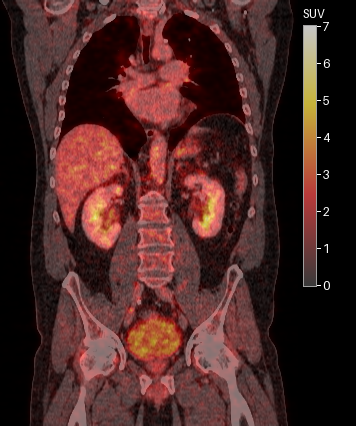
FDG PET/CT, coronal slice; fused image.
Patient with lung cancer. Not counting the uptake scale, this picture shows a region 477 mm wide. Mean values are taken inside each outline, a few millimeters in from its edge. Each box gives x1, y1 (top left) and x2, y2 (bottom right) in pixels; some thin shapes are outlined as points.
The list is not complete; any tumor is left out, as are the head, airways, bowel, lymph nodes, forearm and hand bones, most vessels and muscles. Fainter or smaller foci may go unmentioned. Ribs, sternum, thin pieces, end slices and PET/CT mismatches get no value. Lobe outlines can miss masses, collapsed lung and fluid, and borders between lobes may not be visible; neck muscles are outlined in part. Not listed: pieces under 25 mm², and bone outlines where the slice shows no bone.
The plane lies in the middle of the trunk.
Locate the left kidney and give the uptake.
At x1=184 y1=175 x2=224 y2=237; SUVmean 2.9, above the liver.
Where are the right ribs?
At x1=103 y1=15 x2=114 y2=23 and x1=82 y1=34 x2=90 y2=40 and x1=73 y1=51 x2=79 y2=57 and x1=67 y1=66 x2=71 y2=74 and x1=62 y1=81 x2=67 y2=89 and x1=59 y1=96 x2=64 y2=104 and x1=58 y1=111 x2=64 y2=121 and x1=54 y1=128 x2=59 y2=138 and x1=49 y1=148 x2=55 y2=159 and x1=49 y1=176 x2=53 y2=187 and x1=53 y1=210 x2=57 y2=220.
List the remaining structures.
Vertebrae (parts of 7 levels): x1=134 y1=0 x2=164 y2=10 and x1=143 y1=11 x2=156 y2=18 and x1=142 y1=191 x2=163 y2=198 and x1=137 y1=203 x2=168 y2=222 and x1=138 y1=227 x2=172 y2=247 and x1=137 y1=251 x2=172 y2=271 and x1=142 y1=278 x2=169 y2=286; SUVmean 1.9
Right gluteus minimus: x1=71 y1=304 x2=83 y2=352; SUVmean 1.0
Left femur: outline 207,340 226,345 233,356 237,358 238,363 234,370 235,384 248,407 253,425 231,425 230,394 225,379 213,371 202,371 195,363 194,351 196,345; SUVmean 0.7
Left adrenal gland: x1=176 y1=163 x2=184 y2=170
Left external iliac vein: x1=178 y1=313 x2=186 y2=329
Aorta: x1=149 y1=135 x2=165 y2=183 and x1=151 y1=45 x2=171 y2=59; SUVmean 2.2, similar to the liver
Right pubic bone: x1=140 y1=373 x2=151 y2=393; SUVmean 1.3
Liver: x1=54 y1=124 x2=122 y2=232; SUVmean 2.5
Right kidney: x1=82 y1=184 x2=122 y2=249; SUVmean 2.9, above the liver
Left upper lobe: x1=162 y1=15 x2=240 y2=110; SUVmean 0.6, well below the liver
Right gluteus medius: x1=51 y1=291 x2=71 y2=359; SUVmean 0.8
Left iliac vein: x1=155 y1=285 x2=171 y2=301; SUVmean 1.6, below the liver
Left iliopsoas: x1=172 y1=216 x2=226 y2=326; SUVmean 0.8
Left lower lobe: outline 220,99 237,99 240,101 244,121 241,121 233,113 208,113 187,128 175,145 172,146 172,149 169,149 168,143 173,129 181,128 190,114 197,111 205,111; SUVmean 0.5, well below the liver
Left humerus: x1=230 y1=0 x2=249 y2=5
Right humerus: x1=45 y1=0 x2=73 y2=14; SUVmean 0.7
Right clavicle: x1=100 y1=0 x2=107 y2=5
Right lower lobe: x1=60 y1=99 x2=144 y2=159; SUVmean 0.6, well below the liver
Left gluteus minimus: x1=225 y1=302 x2=241 y2=348; SUVmean 1.2
Stomach: x1=176 y1=141 x2=199 y2=159
Urinary bladder: x1=126 y1=325 x2=179 y2=359; peak SUV 4.7 in this picture
Left pubic bone: x1=161 y1=373 x2=174 y2=393; SUVmean 1.4
Right iliac vein: outline 138,281 143,285 142,292 133,306 130,324 124,326 124,319 131,307 133,289; SUVmean 1.5, below the liver
Left gluteus medius: x1=236 y1=280 x2=256 y2=344; SUVmean 0.9
Portal and splenic vein: x1=204 y1=163 x2=207 y2=166
Right middle lobe: x1=65 y1=86 x2=119 y2=110; SUVmean 0.5, well below the liver
Spleen: x1=188 y1=126 x2=203 y2=134
Right upper lobe: x1=68 y1=17 x2=138 y2=89; SUVmean 0.5, well below the liver
Left ribs: x1=161 y1=6 x2=164 y2=12 and x1=185 y1=11 x2=197 y2=18 and x1=211 y1=24 x2=218 y2=33 and x1=225 y1=43 x2=230 y2=52 and x1=232 y1=58 x2=238 y2=67 and x1=236 y1=73 x2=241 y2=82 and x1=239 y1=88 x2=246 y2=97 and x1=242 y1=105 x2=250 y2=115 and x1=246 y1=124 x2=252 y2=134 and x1=251 y1=146 x2=255 y2=155 and x1=253 y1=175 x2=256 y2=183 and x1=248 y1=206 x2=254 y2=215
Left ilium and acetabulum: outline 231,265 238,266 241,277 228,300 226,311 224,312 222,342 221,344 204,342 196,350 192,350 188,365 185,359 186,345 195,328 208,318 225,296 227,270; SUVmean 1.0
Right adrenal gland: x1=117 y1=161 x2=128 y2=177
Right femur: outline 93,345 106,345 113,349 115,353 113,369 107,374 95,374 84,383 85,425 67,425 74,405 78,401 81,387 84,384 79,360 84,351; SUVmean 0.8
Pulmonary artery: x1=119 y1=71 x2=153 y2=89 and x1=159 y1=64 x2=180 y2=80; SUVmean 1.8, below the liver
Right ilium and acetabulum: outline 68,272 76,274 81,299 88,311 104,327 116,334 125,353 125,363 122,369 119,369 120,358 114,356 109,350 105,348 88,350 84,342 85,330 82,315 68,289 62,284; SUVmean 1.1
Left atrium: x1=129 y1=86 x2=177 y2=121; SUVmean 1.9, below the liver
Right iliopsoas: x1=82 y1=218 x2=137 y2=329 and x1=86 y1=385 x2=94 y2=395; SUVmean 0.8
On PET there is increased uptake at x1=136 y1=332 x2=141 y2=337, x1=136 y1=347 x2=148 y2=356 and x1=150 y1=338 x2=155 y2=344, in or next to the urinary bladder (brightest of these: peak SUV 4.7 in this picture). Increased uptake in or close to the left kidney lies at x1=201 y1=214 x2=213 y2=228 and x1=208 y1=199 x2=214 y2=211; brightest of these: peak SUV 5.8 in this picture. On PET there is increased uptake at x1=90 y1=210 x2=98 y2=220, in or next to the right kidney (peak SUV 5.5 in this picture).